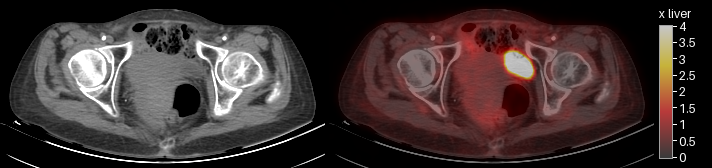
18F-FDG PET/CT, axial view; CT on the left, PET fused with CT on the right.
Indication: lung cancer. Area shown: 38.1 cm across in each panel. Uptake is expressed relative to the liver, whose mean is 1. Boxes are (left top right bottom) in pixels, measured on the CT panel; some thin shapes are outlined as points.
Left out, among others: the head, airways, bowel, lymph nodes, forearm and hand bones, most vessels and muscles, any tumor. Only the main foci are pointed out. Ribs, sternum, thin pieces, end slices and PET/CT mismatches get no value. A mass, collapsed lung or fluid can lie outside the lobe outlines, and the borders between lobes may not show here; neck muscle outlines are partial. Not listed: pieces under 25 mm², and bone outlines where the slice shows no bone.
Pelvic level.
Outlined structures:
Urinary bladder: (180 61 200 77); peak above 4 times the liver's mean, the top of the scale
Left femoral artery: (222 34 228 40)
Right external iliac or femoral artery: (100 33 105 39)
Left femoral vein: (214 36 222 43)
Right external iliac or femoral vein: (106 35 113 43)
Left gluteus maximus: outline 275,102 280,107 268,121 192,140 185,138 186,132 191,129; mean uptake 0.3 times the liver's
Right gluteus maximus: outline 44,93 82,104 107,121 136,130 141,139 105,132 59,116 43,103; mean uptake 0.3 times the liver's
Right gluteus medius: (35 49 54 92); mean uptake 0.3 times the liver's
Right gluteus minimus: (50 49 68 89)
Left iliopsoas: (229 32 254 49); mean uptake 0.3 times the liver's
Right iliopsoas: (69 27 98 45)
Left acetabulum, superior pubic ramus and ischium: outline 198,41 228,51 217,64 217,75 221,80 241,89 241,93 232,101 230,110 222,115 213,112 215,88 212,73 209,64 197,51; mean uptake 0.3 times the liver's
Right hip bone around the acetabulum: outline 128,42 131,42 130,55 120,65 113,85 112,99 116,111 113,115 80,88 108,77 109,63 96,49; mean uptake 0.4 times the liver's
Left femur: (221 51 263 90) and (271 90 277 98); mean uptake 0.1 times the liver's
Right femur: (68 49 106 87); mean uptake 0.2 times the liver's
On PET there is increased uptake at (175 50 204 78), in or next to the urinary bladder (peak above 4 times the liver's mean, the top of the scale).